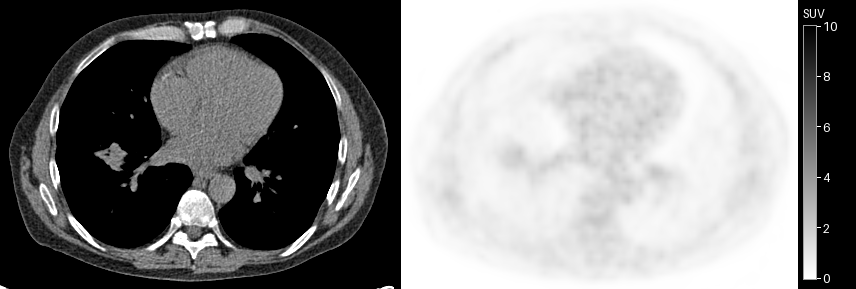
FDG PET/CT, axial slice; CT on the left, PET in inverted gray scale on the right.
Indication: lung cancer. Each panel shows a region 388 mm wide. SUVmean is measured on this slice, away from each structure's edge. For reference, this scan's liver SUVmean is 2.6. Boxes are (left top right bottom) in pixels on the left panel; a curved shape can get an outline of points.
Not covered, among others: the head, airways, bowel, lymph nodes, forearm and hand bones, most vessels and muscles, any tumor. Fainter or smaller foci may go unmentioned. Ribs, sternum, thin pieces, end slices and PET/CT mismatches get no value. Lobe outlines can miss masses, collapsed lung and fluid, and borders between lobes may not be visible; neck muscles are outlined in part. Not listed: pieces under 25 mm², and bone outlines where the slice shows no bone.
Chest.
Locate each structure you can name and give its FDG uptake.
The left lower lobe is at (219 151 335 249), SUVmean 0.5, well below the liver. The right lower lobe is at (56 133 191 247), SUVmean 0.6, well below the liver. Right middle lobe, (56 40 188 143), SUVmean 0.5, well below the liver. Left upper lobe (232 34 338 160): SUVmean 0.3, well below the liver. Myocardium, outline 258,65 268,65 280,73 285,84 285,100 268,133 257,143 244,144 242,141 266,120 272,110 276,95 272,77 266,73 256,76 229,106 212,107 212,104 242,74, SUVmean 1.1, below the liver. The left atrium is at (169 127 240 169), SUVmean 1.5, below the liver. Right atrium (150 73 197 133): SUVmean 1.5, below the liver. The left ventricle is at (207 74 275 141), SUVmean 1.6, below the liver. Right ventricle (181 47 258 106): SUVmean 1.4, below the liver. Aorta (209 174 235 203): SUVmean 1.7, below the liver. Left deep back muscles, (199 248 241 269), SUVmean 1.1. Right deep back muscles (147 247 188 266): SUVmean 0.9. Left scapula at (337 170 359 208). The right scapula is at (40 184 56 213). Sternum at (191 23 215 39). Vertebrae (parts of two levels) at (176 190 214 226) and (176 231 185 238) and (173 238 217 257). Right ribs at (75 45 106 73) and (50 107 58 135) and (50 162 58 190) and (69 216 104 250) and (147 218 177 250). The left ribs are at (324 74 340 104) and (338 139 346 163) and (327 182 338 204) and (213 224 230 246) and (279 227 314 255).